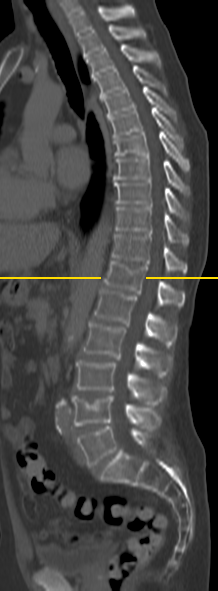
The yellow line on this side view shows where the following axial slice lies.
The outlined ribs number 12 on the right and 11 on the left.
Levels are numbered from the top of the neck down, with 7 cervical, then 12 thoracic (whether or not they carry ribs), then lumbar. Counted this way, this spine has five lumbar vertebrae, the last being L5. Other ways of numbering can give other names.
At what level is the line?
The line runs through the body of T12.
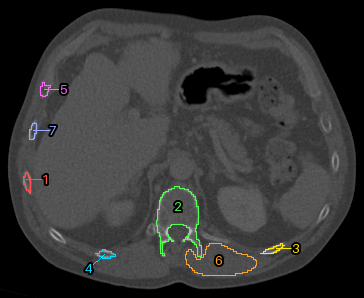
Axial CT, bone window.
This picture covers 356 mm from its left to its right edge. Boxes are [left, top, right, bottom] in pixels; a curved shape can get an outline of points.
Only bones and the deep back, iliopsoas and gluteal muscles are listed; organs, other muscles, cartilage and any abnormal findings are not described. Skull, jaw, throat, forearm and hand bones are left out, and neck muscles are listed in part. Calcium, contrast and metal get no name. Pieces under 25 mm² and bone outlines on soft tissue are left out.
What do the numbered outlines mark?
1: right 9th rib
2: T12 vertebra
3: left 11th rib
4: right 11th rib
5: right 7th rib
6: left deep back muscles
7: right 8th rib
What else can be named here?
Left 8th rib: [320, 116, 330, 131]
Left 9th rib: [333, 152, 338, 171]
Left 10th rib: [317, 205, 328, 222]
Right 10th rib: [49, 228, 65, 242]
Right 12th rib: [148, 225, 154, 234]
Right deep back muscles: [103, 245, 173, 275]